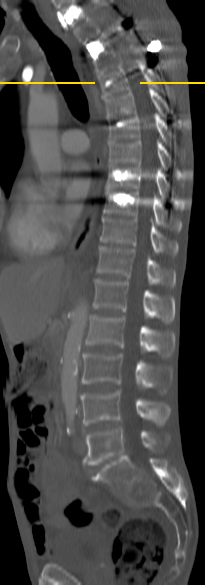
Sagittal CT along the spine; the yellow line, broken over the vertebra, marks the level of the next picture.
The line crosses the T5 vertebral body.
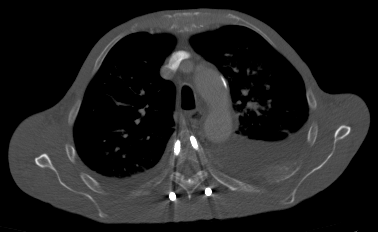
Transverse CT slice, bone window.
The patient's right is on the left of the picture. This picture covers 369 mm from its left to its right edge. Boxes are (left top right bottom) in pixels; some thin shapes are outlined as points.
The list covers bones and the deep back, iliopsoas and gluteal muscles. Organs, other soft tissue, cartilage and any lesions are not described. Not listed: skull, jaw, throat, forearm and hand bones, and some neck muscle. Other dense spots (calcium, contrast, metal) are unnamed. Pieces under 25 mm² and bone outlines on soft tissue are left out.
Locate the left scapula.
Outline 341,125 349,126 349,133 336,142 334,150 326,162 301,182 295,191 294,199 291,202 286,202 286,198 296,188 299,180 323,162 332,151 335,131.
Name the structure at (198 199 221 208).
Left deep back muscles.
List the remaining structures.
Right ribs: (92 34 122 73) and (68 100 79 124) and (66 145 74 162) and (146 169 167 186) and (82 173 104 193) and (130 189 147 195)
T5 vertebra: (177 133 205 164) and (175 173 207 196)
Right scapula: outline 44,153 50,159 61,181 73,190 90,193 101,208 103,216 99,214 97,206 90,199 80,193 70,193 61,187 56,174 51,169 42,168 35,163 35,158
Sternum: (167 12 203 34)
Left ribs: (228 13 273 44) and (306 89 316 108) and (308 125 316 145) and (261 159 304 181) and (221 176 258 191)
Right deep back muscles: (154 198 182 212)